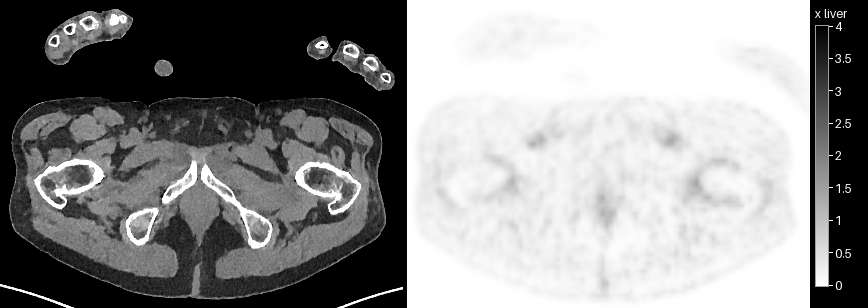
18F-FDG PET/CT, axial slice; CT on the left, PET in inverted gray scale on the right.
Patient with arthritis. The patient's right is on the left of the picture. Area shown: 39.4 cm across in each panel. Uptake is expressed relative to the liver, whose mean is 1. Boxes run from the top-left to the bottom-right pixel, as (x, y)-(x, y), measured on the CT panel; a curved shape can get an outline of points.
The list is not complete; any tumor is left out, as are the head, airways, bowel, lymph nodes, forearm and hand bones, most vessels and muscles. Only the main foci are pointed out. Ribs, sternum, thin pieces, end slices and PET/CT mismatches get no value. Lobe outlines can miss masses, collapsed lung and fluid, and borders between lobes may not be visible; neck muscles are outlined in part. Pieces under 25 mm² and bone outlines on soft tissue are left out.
Pelvic level.
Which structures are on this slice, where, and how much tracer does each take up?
| Structure | Location | Uptake |
|---|---|---|
| left gluteus maximus | outline (356, 211) (363, 214) (363, 222) (354, 235) (292, 266) (266, 275) (239, 275) (226, 279) (219, 275) (219, 262) (228, 254) (267, 250) (302, 231) (341, 222) | mean uptake 0.3 times the liver's |
| right gluteus maximus | outline (41, 206) (70, 219) (87, 220) (111, 239) (130, 247) (169, 250) (175, 257) (175, 269) (169, 275) (144, 275) (99, 261) (37, 229) (34, 213) | mean uptake 0.2 times the liver's |
| left iliopsoas | (284, 140)-(310, 159) | mean uptake 0.2 times the liver's |
| right iliopsoas | (88, 139)-(113, 158) | mean uptake 0.2 times the liver's |
| left ischium and pubic bone | outline (203, 164) (207, 164) (211, 174) (230, 188) (243, 207) (270, 222) (271, 234) (265, 246) (257, 249) (249, 246) (248, 233) (240, 216) (203, 183) (200, 174) | mean uptake 0.2 times the liver's |
| right ischium and pubic bone | outline (192, 162) (196, 167) (193, 183) (162, 208) (151, 225) (148, 240) (142, 246) (134, 244) (126, 235) (126, 219) (137, 211) (153, 207) (171, 185) (185, 177) | mean uptake 0.3 times the liver's |
| left femur | (295, 161)-(360, 212) | mean uptake 0.2 times the liver's |
| right femur | (34, 158)-(102, 207) | mean uptake 0.2 times the liver's |